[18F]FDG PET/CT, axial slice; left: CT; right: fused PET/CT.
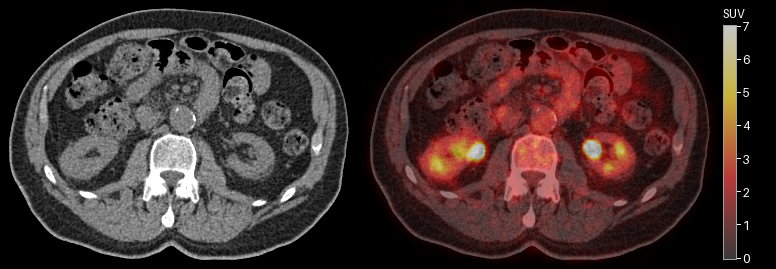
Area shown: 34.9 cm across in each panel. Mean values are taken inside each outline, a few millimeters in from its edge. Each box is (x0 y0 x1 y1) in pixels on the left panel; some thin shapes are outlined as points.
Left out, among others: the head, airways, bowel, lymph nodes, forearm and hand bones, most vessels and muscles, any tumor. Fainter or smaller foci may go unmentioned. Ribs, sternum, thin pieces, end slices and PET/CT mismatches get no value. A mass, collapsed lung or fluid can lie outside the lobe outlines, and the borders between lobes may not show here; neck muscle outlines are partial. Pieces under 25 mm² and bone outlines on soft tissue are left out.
Abdomen.
Left kidney, (228 132 273 177), SUVmean 3.1. Right kidney, (60 135 118 179), SUVmean 3.7. Aorta, (169 104 194 131), SUVmean 2.4. The inferior vena cava is at (137 109 159 127). The left deep back muscles are at (179 194 247 239), SUVmean 0.8. Right deep back muscles (83 192 161 237): SUVmean 0.8. Left psoas (199 143 224 183): SUVmean 0.7. Right psoas (126 141 147 179): SUVmean 1.0. Vertebrae (parts of two levels), (143 134 198 200) and (155 184 165 193) and (177 184 185 196) and (162 209 173 225), SUVmean 2.5. Right ribs at (45 166 54 182) and (80 191 94 197). Left ribs: (314 144 321 151) and (282 188 295 200) and (254 200 265 205).
On PET there is increased uptake at (221 140 240 158) and (255 144 263 155), in or next to the left kidney (highest among them: peak above SUV 7, the top of the scale). Increased uptake in or close to the right kidney lies at (71 157 82 170) and (91 142 123 160); highest among them: peak above SUV 7, the top of the scale.